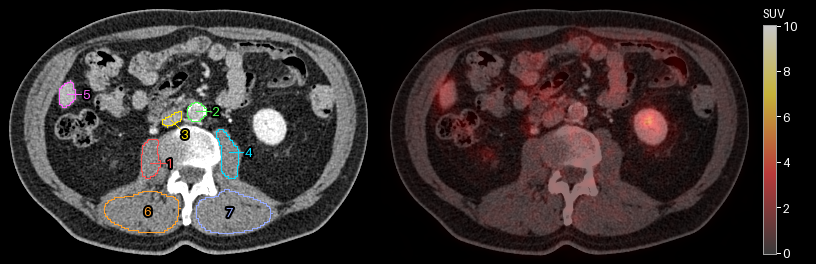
[18F]FDG PET/CT, transverse slice; left: CT; right: fused PET/CT.
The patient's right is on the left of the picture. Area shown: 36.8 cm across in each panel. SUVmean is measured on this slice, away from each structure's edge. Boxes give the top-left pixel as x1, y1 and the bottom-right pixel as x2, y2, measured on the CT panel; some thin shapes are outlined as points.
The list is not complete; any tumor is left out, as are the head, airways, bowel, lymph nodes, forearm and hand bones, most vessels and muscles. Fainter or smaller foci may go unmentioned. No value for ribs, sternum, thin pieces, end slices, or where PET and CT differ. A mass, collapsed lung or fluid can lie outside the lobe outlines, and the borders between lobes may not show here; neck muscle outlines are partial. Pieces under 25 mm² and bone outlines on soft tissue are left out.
Abdominal level.
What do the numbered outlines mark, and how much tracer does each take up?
1: right psoas, SUVmean about 0.7
2: aorta, SUVmean about 1.6
3: inferior vena cava
4: left psoas, SUVmean about 0.8
5: liver, SUVmean about 2.0
6: right deep back muscles, SUVmean about 0.6
7: left deep back muscles, SUVmean about 0.6
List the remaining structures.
Left kidney: x1=253 y1=109 x2=286 y2=144; SUVmean about 2.9
Vertebrae (parts of two levels): x1=174 y1=126 x2=220 y2=195 and x1=167 y1=171 x2=178 y2=193 and outline 176,182 186,183 188,194 196,183 203,183 207,189 207,193 199,193 190,200 189,224 184,224 182,219 185,200 180,191 174,191; SUVmean about 1.3
Increased uptake in or close to the left kidney lies at x1=263 y1=116 x2=271 y2=124; peak SUV 4.9 in this picture.